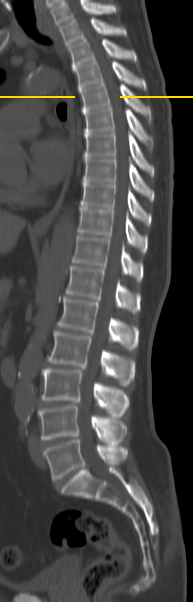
Sagittal CT along the spine; the yellow line, broken over the vertebra, marks the level of the next picture.
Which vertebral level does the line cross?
The slice is at T5.
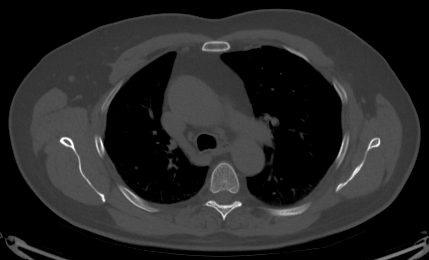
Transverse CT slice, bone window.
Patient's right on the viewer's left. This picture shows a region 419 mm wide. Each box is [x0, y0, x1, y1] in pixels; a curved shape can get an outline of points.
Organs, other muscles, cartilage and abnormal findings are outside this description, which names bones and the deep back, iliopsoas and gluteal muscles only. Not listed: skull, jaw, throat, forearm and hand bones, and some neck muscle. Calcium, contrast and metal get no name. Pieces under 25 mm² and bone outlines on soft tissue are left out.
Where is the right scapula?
Outline 64,136 73,141 80,159 82,172 91,184 103,194 104,201 80,173 75,153 60,142 60,139.
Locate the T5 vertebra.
At [210, 162, 238, 193] and [204, 201, 241, 217].
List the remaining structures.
Left 3rd rib: [287, 48, 308, 61]
Right 4th rib: [96, 137, 104, 158]
Left scapula: [336, 138, 379, 190]
Right deep back muscles: [181, 209, 219, 230]
Right 5th rib: [120, 187, 158, 211]
Left deep back muscles: [228, 209, 263, 231]
Left 5th rib: [335, 136, 348, 168]
Sternum: [202, 41, 229, 51]
Left 4th rib: [334, 81, 347, 103]
Right 3rd rib: [101, 85, 119, 113]
Left 6th rib: [268, 204, 309, 215]